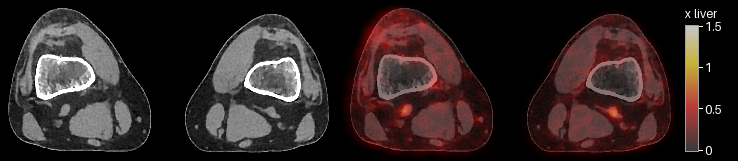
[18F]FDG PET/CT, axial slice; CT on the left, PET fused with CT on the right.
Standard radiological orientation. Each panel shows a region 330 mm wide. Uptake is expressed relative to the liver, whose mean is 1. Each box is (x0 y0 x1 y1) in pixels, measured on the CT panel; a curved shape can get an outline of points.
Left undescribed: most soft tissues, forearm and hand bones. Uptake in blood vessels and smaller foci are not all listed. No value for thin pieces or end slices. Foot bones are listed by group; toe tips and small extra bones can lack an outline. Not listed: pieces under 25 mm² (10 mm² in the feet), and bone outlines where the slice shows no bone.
Thigh level.
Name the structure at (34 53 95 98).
Right femur, mean uptake 0.1 times the liver's.
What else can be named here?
Left femur: (245 56 301 101); mean uptake 0.1 times the liver's